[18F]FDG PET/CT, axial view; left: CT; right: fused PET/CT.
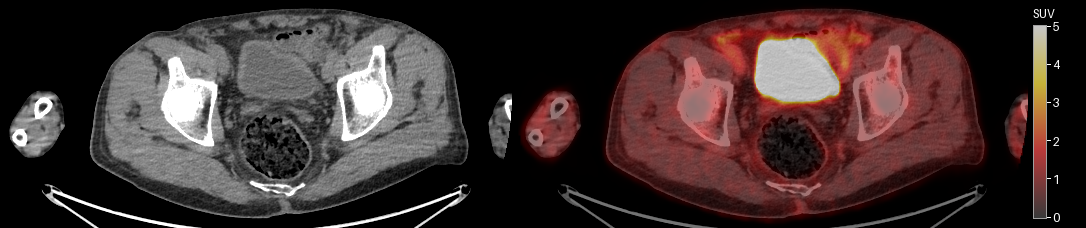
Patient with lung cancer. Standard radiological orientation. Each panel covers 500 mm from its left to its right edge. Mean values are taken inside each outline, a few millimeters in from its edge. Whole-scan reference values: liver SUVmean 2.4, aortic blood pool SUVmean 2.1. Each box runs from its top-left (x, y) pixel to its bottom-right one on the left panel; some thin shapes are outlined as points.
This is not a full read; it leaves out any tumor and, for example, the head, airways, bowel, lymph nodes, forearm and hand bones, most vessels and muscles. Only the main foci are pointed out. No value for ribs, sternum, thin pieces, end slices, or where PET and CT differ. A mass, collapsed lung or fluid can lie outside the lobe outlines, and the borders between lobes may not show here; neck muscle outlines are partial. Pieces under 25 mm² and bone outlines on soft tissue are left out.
The slice passes through the pelvis.
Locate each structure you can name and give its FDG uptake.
| Structure | Location | Uptake |
|---|---|---|
| bladder | (238, 41) to (319, 98) | peak above the display maximum of SUV 5 |
| left external iliac artery | (327, 50) to (338, 60) | - |
| right external iliac artery | (206, 45) to (224, 56) | - |
| left external iliac vein | (322, 60) to (333, 81) | - |
| right external iliac or femoral vein | (216, 55) to (228, 75) | - |
| left gluteus maximus | outline (439, 113) (446, 117) (449, 128) (446, 140) (439, 147) (391, 164) (329, 195) (308, 193) (308, 188) (343, 158) | mean SUV 0.7 |
| right gluteus maximus | outline (114, 128) (129, 136) (211, 160) (245, 185) (252, 197) (243, 202) (233, 201) (150, 176) (112, 151) (109, 134) | mean SUV 0.8 |
| left gluteus medius | (409, 46) to (441, 121) | mean SUV 0.8 |
| right gluteus medius | (106, 66) to (142, 136) | mean SUV 0.7 |
| left gluteus minimus | (387, 46) to (412, 121) | mean SUV 0.8 |
| right gluteus minimus | (137, 63) to (174, 132) | mean SUV 0.8 |
| left iliopsoas muscle | (337, 28) to (392, 71) | mean SUV 0.8 |
| right iliopsoas muscle | (156, 41) to (214, 79) | mean SUV 0.8 |
| left iliac bone and acetabulum | (337, 46) to (391, 140) | mean SUV 0.9 |
| right iliac bone and acetabulum | (162, 57) to (215, 145) | mean SUV 1.0 |
| sacrum | (251, 182) to (303, 195) | - |